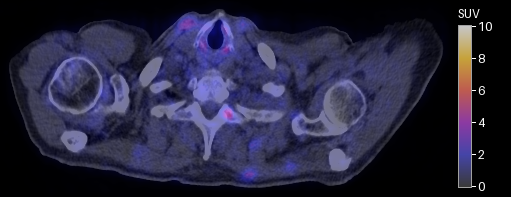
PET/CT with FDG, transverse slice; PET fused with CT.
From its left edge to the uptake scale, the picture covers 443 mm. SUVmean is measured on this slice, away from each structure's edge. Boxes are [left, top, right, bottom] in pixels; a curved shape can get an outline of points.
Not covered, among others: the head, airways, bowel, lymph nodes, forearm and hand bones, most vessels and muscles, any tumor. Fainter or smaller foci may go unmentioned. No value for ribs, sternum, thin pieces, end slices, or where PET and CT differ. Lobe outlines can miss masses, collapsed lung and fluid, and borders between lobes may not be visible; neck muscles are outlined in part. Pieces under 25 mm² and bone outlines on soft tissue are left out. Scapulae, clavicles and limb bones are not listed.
The slice passes through the thoracic inlet.
Anatomy and uptake:
Left deep back muscles: [214, 125, 244, 158]; SUVmean about 0.9
Right deep back muscles: [171, 122, 201, 157]; SUVmean about 0.8
Vertebrae (parts of two levels): [193, 76, 227, 101] and outline 194,102 207,121 212,121 224,105 246,119 243,124 225,121 214,130 207,158 204,158 204,131 192,120 168,118 168,114; SUVmean about 1.8
Right ribs: [189, 79, 194, 85] and [151, 82, 170, 92] and [151, 101, 186, 115]
Left ribs: [262, 84, 283, 95] and [234, 105, 281, 121]
A focus of increased uptake lies in the lower neck, near the midline, at [222, 44, 230, 53]; peak SUV 4.0 in this picture. A focus of increased uptake lies in the lower neck, right of the midline, at [179, 18, 195, 29]; peak SUV 3.5 in this picture. Focal uptake in the lower neck, left of the midline, at [245, 172, 253, 176]: peak SUV 3.1 in this picture.